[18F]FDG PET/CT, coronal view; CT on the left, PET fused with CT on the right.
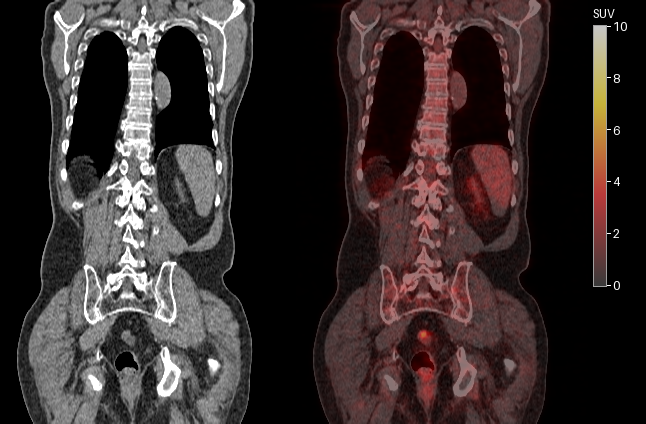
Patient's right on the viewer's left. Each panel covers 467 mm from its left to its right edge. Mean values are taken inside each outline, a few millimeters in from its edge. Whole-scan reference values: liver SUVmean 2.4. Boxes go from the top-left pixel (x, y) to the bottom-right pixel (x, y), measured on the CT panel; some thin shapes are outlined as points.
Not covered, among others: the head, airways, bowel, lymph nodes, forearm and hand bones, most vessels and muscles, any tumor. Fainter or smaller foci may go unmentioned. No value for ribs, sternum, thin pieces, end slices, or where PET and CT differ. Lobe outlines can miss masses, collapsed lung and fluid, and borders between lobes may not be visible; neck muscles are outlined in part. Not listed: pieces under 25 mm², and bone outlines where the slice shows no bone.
The plane lies in the back part of the trunk.
[{"structure": "left kidney", "location": "(174, 182) to (186, 203)"}, {"structure": "left lower lobe", "location": "(154, 26) to (214, 157)", "uptake": "SUVmean about 0.4, well below the liver"}, {"structure": "right lower lobe", "location": "(67, 62) to (126, 175)", "uptake": "SUVmean about 0.4, well below the liver"}, {"structure": "right upper lobe", "location": "(83, 32) to (126, 72)", "uptake": "SUVmean about 0.4, well below the liver"}, {"structure": "spleen", "location": "(175, 144) to (214, 215)", "uptake": "SUVmean about 1.8, below the liver"}, {"structure": "aorta", "location": "(153, 71) to (170, 110)", "uptake": "SUVmean about 1.3, below the liver"}, {"structure": "left deep back muscles", "location": "(137, 231) to (164, 262) and (147, 0) to (167, 22) and (148, 220) to (151, 224)", "uptake": "SUVmean about 0.9"}, {"structure": "right deep back muscles", "location": "(86, 201) to (120, 275) and (119, 2) to (138, 23)", "uptake": "SUVmean about 0.9"}, {"structure": "left gluteus maximus", "location": "outline (203, 291) (211, 293) (222, 302) (229, 318) (234, 323) (237, 336) (238, 350) (234, 384) (228, 397) (223, 401) (219, 423) (206, 423) (198, 410) (200, 401) (217, 386) (221, 385) (227, 374) (226, 362) (220, 354) (221, 343) (217, 337) (217, 326) (220, 322) (220, 317) (208, 305) (202, 294)", "uptake": "SUVmean about 0.7"}, {"structure": "right gluteus maximus", "location": "(30, 287) to (76, 423)", "uptake": "SUVmean about 0.6"}, {"structure": "left gluteus medius", "location": "(173, 266) to (219, 342)", "uptake": "SUVmean about 0.8"}, {"structure": "right gluteus medius", "location": "(69, 270) to (84, 316)", "uptake": "SUVmean about 0.7"}, {"structure": "left ilium", "location": "(155, 261) to (176, 322)", "uptake": "SUVmean about 1.6"}, {"structure": "left hip bone", "location": "(156, 345) to (179, 397)", "uptake": "SUVmean about 0.8"}, {"structure": "right ilium", "location": "(83, 265) to (100, 324)", "uptake": "SUVmean about 1.5"}, {"structure": "right ischium", "location": "(88, 373) to (101, 391)"}, {"structure": "right hip bone", "location": "(96, 353) to (100, 359)"}, {"structure": "sacrum", "location": "(97, 280) to (159, 318)", "uptake": "SUVmean about 1.3"}, {"structure": "left femur", "location": "(208, 360) to (217, 372)"}, {"structure": "left scapula", "location": "outline (233, 0) (239, 0) (243, 7) (237, 16) (223, 26) (225, 55) (222, 85) (218, 91) (216, 84) (219, 82) (222, 72) (223, 36) (218, 28) (207, 22) (204, 17) (213, 21) (224, 21) (228, 18) (233, 8)", "uptake": "SUVmean about 0.8"}, {"structure": "right scapula", "location": "outline (55, 11) (58, 11) (62, 22) (65, 24) (75, 24) (79, 21) (76, 27) (69, 32) (66, 39) (65, 61) (68, 66) (67, 72) (65, 72) (64, 68) (65, 38) (59, 24) (54, 20)", "uptake": "SUVmean about 0.9"}, {"structure": "vertebrae (parts of 17 levels)", "location": "(141, 6) to (145, 14) and (138, 17) to (148, 25) and (121, 21) to (130, 29) and (132, 21) to (162, 35) and (129, 34) to (137, 44) and (147, 34) to (151, 50) and (131, 53) to (150, 67) and (130, 68) to (150, 80) and (129, 83) to (150, 95) and (127, 96) to (150, 110) and (124, 111) to (150, 127) and (123, 126) to (150, 142) and (121, 143) to (148, 158) and (119, 161) to (127, 173) and (140, 163) to (148, 173) and outline (124, 176) (129, 184) (130, 194) (127, 203) (121, 205) (123, 203) (123, 189) (116, 190) (115, 188) (109, 188) (107, 190) (107, 186) (115, 184) and (133, 180) to (150, 207) and (116, 195) to (120, 205) and (139, 197) to (145, 209) and (119, 204) to (138, 228) and (149, 204) to (155, 211) and (139, 218) to (142, 228) and (114, 220) to (117, 224) and (123, 225) to (138, 247) and (152, 225) to (157, 234) and (140, 240) to (144, 247) and (118, 246) to (136, 265) and (141, 259) to (145, 265) and (109, 265) to (143, 282)", "uptake": "SUVmean about 1.8"}, {"structure": "right ribs", "location": "(101, 19) to (118, 25) and (84, 30) to (95, 38) and (117, 32) to (126, 38) and (77, 43) to (86, 53) and (127, 47) to (132, 55) and (74, 60) to (82, 70) and (128, 62) to (129, 68) and (72, 77) to (77, 89) and (69, 96) to (75, 110) and (66, 116) to (71, 130) and (121, 122) to (123, 128) and (62, 141) to (67, 153) and (116, 141) to (120, 151) and (108, 163) to (117, 175) and (60, 169) to (65, 181) and (72, 203) to (80, 209)"}, {"structure": "left ribs", "location": "(160, 19) to (197, 29) and (198, 34) to (207, 44) and (154, 36) to (159, 40) and (151, 49) to (154, 57) and (203, 49) to (211, 59) and (207, 66) to (211, 76) and (208, 83) to (212, 97) and (210, 105) to (214, 119) and (212, 129) to (217, 145) and (217, 161) to (221, 173) and (149, 167) to (153, 173) and (215, 197) to (219, 205)"}]
Further areas of uptake in the abdomen or pelvis: (124, 332) to (129, 337); peak SUV 5.1 in this picture.